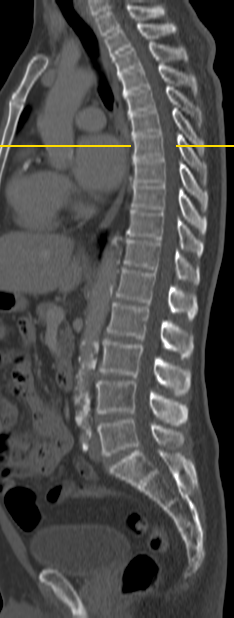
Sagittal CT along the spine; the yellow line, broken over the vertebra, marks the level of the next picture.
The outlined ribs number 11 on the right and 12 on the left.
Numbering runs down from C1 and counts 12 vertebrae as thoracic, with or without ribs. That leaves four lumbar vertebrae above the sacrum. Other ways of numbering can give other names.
The slice is at T7.
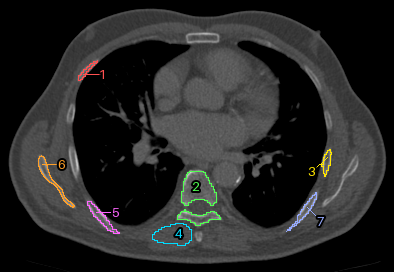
Transverse CT slice, bone window.
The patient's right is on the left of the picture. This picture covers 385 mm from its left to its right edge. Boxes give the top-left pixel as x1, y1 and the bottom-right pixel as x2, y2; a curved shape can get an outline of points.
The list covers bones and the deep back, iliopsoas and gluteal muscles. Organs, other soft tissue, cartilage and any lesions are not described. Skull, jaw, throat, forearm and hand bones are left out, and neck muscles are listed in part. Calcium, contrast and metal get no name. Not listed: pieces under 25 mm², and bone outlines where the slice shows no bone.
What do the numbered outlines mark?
1: right 4th rib
2: T7 vertebra
3: left 6th rib
4: right deep back muscles
5: right 7th rib
6: right scapula
7: left 7th rib
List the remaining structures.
Part of T6: x1=195 y1=231 x2=202 y2=240
Left 4th rib: x1=306 y1=67 x2=320 y2=89
Left 5th rib: x1=324 y1=112 x2=331 y2=129
Right 5th rib: x1=67 y1=104 x2=74 y2=123
Right 6th rib: x1=69 y1=147 x2=79 y2=179
Sternum: x1=186 y1=32 x2=219 y2=43
Left scapula: outline 354,156 358,159 357,167 344,180 334,198 323,205 325,199 333,195 339,187 342,175
Left deep back muscles: x1=204 y1=223 x2=245 y2=245